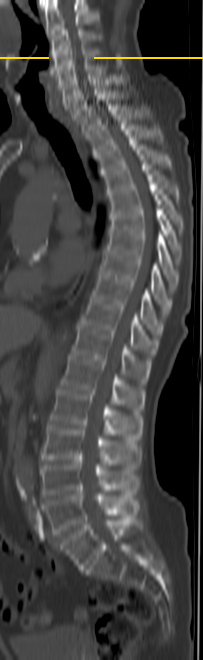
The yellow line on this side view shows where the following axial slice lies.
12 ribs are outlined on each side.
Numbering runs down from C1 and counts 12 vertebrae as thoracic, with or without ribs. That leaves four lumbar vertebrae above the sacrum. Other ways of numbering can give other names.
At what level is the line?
Level: C4.
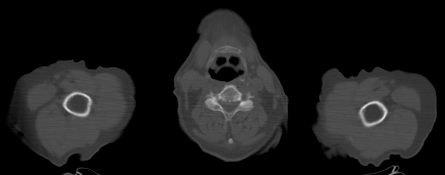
CT, axial slice, bone window.
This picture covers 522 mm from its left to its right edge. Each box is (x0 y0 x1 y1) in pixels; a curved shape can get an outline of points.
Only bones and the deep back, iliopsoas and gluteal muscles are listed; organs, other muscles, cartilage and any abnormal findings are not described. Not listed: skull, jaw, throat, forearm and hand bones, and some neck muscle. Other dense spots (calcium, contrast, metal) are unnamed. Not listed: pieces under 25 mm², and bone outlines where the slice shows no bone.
| Structure | Location |
|---|---|
| C4 vertebra | (205 85 252 121) |
| left humerus | (359 100 387 127) |
| right humerus | (63 91 92 117) |